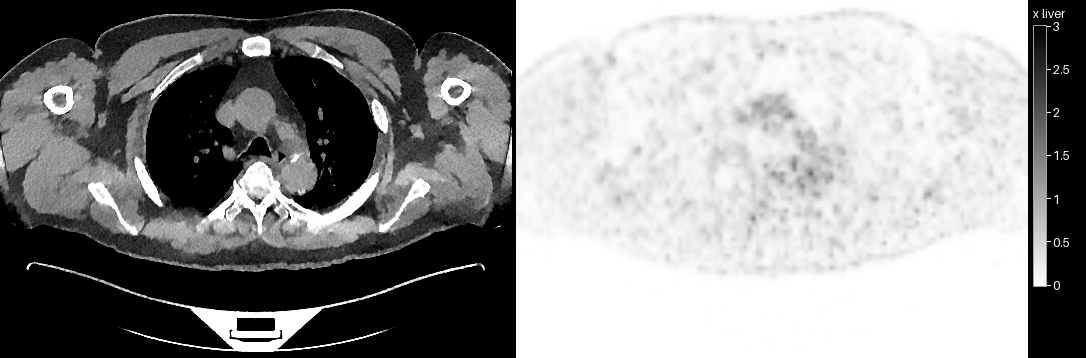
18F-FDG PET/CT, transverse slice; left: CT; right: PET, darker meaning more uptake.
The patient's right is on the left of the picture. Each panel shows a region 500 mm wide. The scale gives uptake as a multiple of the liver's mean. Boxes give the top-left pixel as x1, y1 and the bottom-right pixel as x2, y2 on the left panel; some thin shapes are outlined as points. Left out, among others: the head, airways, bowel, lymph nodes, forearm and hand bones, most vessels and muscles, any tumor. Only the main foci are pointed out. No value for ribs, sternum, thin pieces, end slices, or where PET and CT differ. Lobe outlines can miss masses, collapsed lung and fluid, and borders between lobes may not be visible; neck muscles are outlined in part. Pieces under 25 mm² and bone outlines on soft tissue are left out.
The slice passes through the chest.
| Structure | Location | Uptake |
|---|---|---|
| left lower lobe | x1=295 y1=195 x2=326 y2=208 | - |
| left upper lobe | x1=275 y1=56 x2=377 y2=205 | mean uptake 0.2 times the liver's |
| right upper lobe | x1=146 y1=63 x2=241 y2=210 | mean uptake 0.2 times the liver's |
| aorta | x1=236 y1=88 x2=274 y2=128 and x1=281 y1=159 x2=317 y2=191 | mean uptake 0.8 times the liver's |
| pulmonary artery | x1=281 y1=127 x2=288 y2=136 | - |
| left deep back muscles | x1=264 y1=212 x2=296 y2=239 | mean uptake 0.3 times the liver's |
| right deep back muscles | x1=215 y1=212 x2=254 y2=237 | mean uptake 0.4 times the liver's |
| left humerus | x1=442 y1=77 x2=470 y2=104 | mean uptake 0.3 times the liver's |
| right humerus | x1=43 y1=85 x2=72 y2=113 | mean uptake 0.3 times the liver's |
| left scapula | outline 418,180 429,183 427,193 408,202 397,221 386,230 381,230 381,226 390,222 401,210 411,188 | mean uptake 0.5 times the liver's |
| right scapula | outline 90,183 102,183 123,221 134,226 135,233 121,224 118,215 109,205 100,204 93,199 89,191 | mean uptake 0.5 times the liver's |
| sternum | x1=241 y1=36 x2=270 y2=56 | - |
| vertebrae (parts of two levels) | x1=241 y1=161 x2=276 y2=190 and x1=226 y1=192 x2=253 y2=220 and x1=261 y1=194 x2=276 y2=203 and x1=244 y1=203 x2=268 y2=233 and x1=274 y1=204 x2=288 y2=219 | mean uptake 0.7 times the liver's |
| right ribs | outline 197,54 199,56 190,68 184,69 169,80 154,96 161,81 178,64 and outline 134,155 139,157 146,176 150,178 159,203 149,197 144,190 135,169 and outline 239,184 238,195 226,207 221,217 200,220 221,205 | - |
| left ribs | x1=323 y1=54 x2=340 y2=65 and x1=372 y1=98 x2=387 y2=129 and outline 375,172 379,172 376,185 364,202 347,216 329,223 292,218 274,193 278,187 288,200 323,215 347,203 | - |